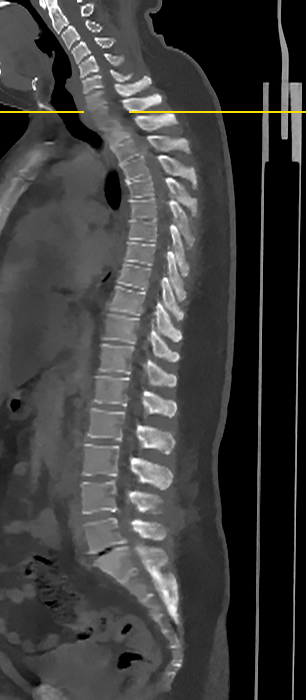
Sagittal CT along the spine; the yellow line, broken over the vertebra, marks the level of the next picture.
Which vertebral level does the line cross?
The line runs through the body of T1.
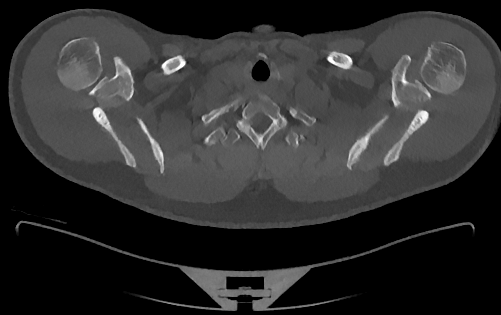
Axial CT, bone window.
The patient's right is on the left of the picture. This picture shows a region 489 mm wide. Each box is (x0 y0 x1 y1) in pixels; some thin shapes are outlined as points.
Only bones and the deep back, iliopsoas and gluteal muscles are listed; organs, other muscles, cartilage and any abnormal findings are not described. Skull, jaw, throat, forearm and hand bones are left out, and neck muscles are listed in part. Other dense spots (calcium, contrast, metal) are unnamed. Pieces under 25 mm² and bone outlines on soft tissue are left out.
T1: (242 100 283 145) and (241 128 255 139). The part of T2 is at (224 122 249 147) and (282 131 296 148). The left rib 1 is at (288 108 316 125). Left rib 2: (298 135 303 140). Right rib 1: (201 102 237 123). Right rib 2: (203 126 226 145). Left clavicle at (322 50 350 69). The right clavicle is at (164 53 190 73). The left humerus is at (419 40 467 95). Right humerus at (58 36 103 92). The left scapula is at outline 403,54 410,57 404,74 406,79 421,80 432,93 433,101 424,106 429,118 410,134 396,158 383,167 377,162 377,154 387,150 411,116 410,112 399,113 373,140 373,155 350,170 348,160 354,146 369,137 396,108 394,71. The right scapula is at outline 115,54 131,70 132,95 123,107 110,108 108,115 118,135 137,154 137,168 127,162 109,132 96,121 92,102 85,99 87,91 101,77 115,76 and outline 132,117 143,126 152,144 160,151 163,160 161,174 158,173 158,166 145,153 144,139 133,124. Left paraspinal muscles at (266 138 297 177). The right paraspinal muscles are at (221 140 256 176).